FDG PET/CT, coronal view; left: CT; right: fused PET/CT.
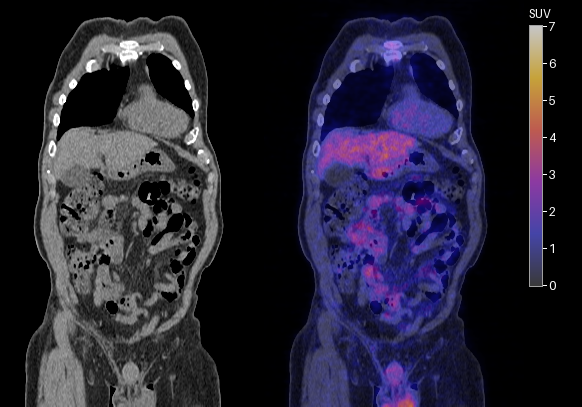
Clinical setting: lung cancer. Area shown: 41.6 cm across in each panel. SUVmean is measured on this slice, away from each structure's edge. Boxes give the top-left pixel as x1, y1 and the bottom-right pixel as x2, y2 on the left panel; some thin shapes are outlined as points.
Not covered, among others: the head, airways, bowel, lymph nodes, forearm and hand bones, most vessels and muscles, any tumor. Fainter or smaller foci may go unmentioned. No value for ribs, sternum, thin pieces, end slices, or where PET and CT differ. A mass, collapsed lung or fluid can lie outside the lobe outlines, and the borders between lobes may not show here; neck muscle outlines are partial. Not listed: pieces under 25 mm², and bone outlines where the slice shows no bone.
The plane lies in the front part of the trunk.
| Structure | Location | Uptake |
|---|---|---|
| gallbladder | x1=60 y1=165 x2=89 y2=187 | SUVmean 0.5, well below the liver |
| liver | x1=54 y1=128 x2=156 y2=179 | SUVmean 2.7 |
| right lower lobe | x1=57 y1=131 x2=61 y2=138 | - |
| right middle lobe | x1=58 y1=88 x2=121 y2=132 | SUVmean 0.5, well below the liver |
| left upper lobe | x1=147 y1=54 x2=193 y2=115 | SUVmean 0.5, well below the liver |
| right upper lobe | x1=76 y1=66 x2=128 y2=93 | SUVmean 0.5, well below the liver |
| stomach | x1=103 y1=148 x2=174 y2=179 | SUVmean 1.6, below the liver |
| myocardium | x1=162 y1=105 x2=187 y2=132 | - |
| left ventricle | x1=174 y1=116 x2=182 y2=127 | - |
| right ventricle | x1=121 y1=86 x2=175 y2=138 | SUVmean 1.6, below the liver |
| right iliopsoas | x1=62 y1=317 x2=73 y2=335 | - |
| sternum | x1=118 y1=41 x2=139 y2=63 | - |
| right ribs | x1=85 y1=62 x2=90 y2=72 and x1=68 y1=79 x2=75 y2=87 and x1=59 y1=96 x2=65 y2=104 and x1=54 y1=114 x2=58 y2=125 and x1=49 y1=141 x2=55 y2=155 | - |
| left ribs | x1=173 y1=60 x2=179 y2=68 and x1=185 y1=81 x2=189 y2=89 and x1=192 y1=101 x2=197 y2=110 and x1=190 y1=128 x2=197 y2=142 | - |